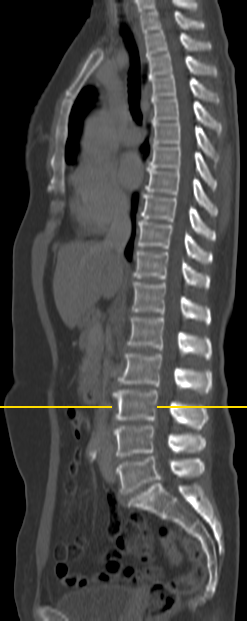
The yellow line on this side view shows where the following axial slice lies.
Level: L3.
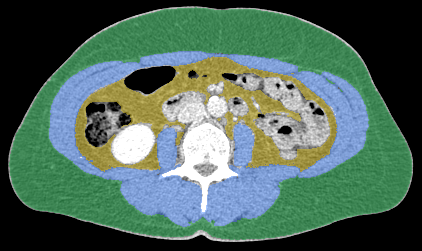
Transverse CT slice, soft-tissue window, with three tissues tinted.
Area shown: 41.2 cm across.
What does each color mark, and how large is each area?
Green: subcutaneous fat, 307 cm²
Yellow: visceral fat, 87 cm²
Blue: skeletal muscle, 165 cm²